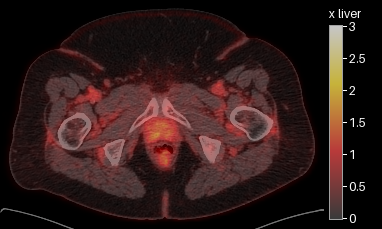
[18F]FDG PET/CT, transverse slice; fused image.
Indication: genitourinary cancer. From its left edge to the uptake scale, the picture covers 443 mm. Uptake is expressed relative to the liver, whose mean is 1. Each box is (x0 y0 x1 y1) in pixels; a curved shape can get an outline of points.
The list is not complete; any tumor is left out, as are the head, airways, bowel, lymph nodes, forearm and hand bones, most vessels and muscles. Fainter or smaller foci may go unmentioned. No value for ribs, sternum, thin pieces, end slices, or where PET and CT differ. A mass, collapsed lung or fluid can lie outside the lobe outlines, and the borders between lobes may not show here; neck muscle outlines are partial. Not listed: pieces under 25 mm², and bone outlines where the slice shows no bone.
Pelvic level.
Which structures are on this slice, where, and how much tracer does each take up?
The left gluteus maximus is at (187 141 274 198), mean uptake 0.2 times the liver's. Right gluteus maximus (47 148 143 196): mean uptake 0.2 times the liver's. The left iliopsoas is at (229 95 241 106), mean uptake 0.3 times the liver's. Right iliopsoas at (78 104 90 114). Left pubic bone, outline 164,97 168,98 172,106 188,121 192,129 184,127 177,120 163,114 161,102, mean uptake 0.6 times the liver's. The left ischium is at (198 136 219 162), mean uptake 0.5 times the liver's. The right ischium is at (104 139 124 165), mean uptake 0.3 times the liver's. The right pubic bone is at outline 152,97 157,100 157,114 141,122 129,132, mean uptake 0.6 times the liver's. The left femur is at (230 106 272 140), mean uptake 0.3 times the liver's. Right femur (58 112 90 149): mean uptake 0.3 times the liver's.